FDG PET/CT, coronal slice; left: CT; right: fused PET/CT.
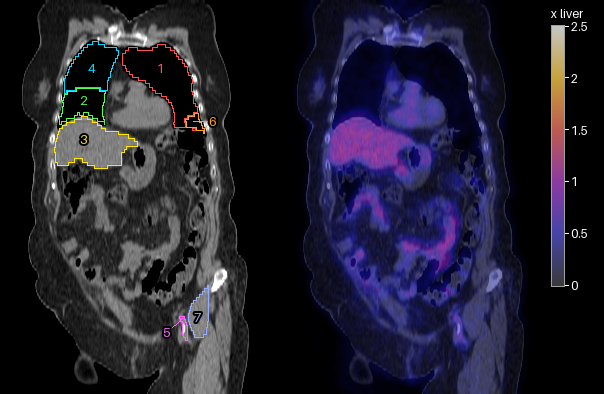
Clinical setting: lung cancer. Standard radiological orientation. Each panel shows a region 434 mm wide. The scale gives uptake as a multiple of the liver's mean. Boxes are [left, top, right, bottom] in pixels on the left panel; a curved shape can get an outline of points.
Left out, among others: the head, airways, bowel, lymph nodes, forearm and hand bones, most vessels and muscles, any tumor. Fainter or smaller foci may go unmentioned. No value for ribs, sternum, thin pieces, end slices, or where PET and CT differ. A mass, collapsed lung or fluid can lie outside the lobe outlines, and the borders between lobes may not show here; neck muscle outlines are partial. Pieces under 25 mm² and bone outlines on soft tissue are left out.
The plane lies in the front part of the trunk.
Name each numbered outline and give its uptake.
1: upper lobe of the left lung, about 0.1 x liver
2: middle lobe of the right lung, about 0.2 x liver
3: liver, mean uptake on this slice 0.9 times the whole liver's mean
4: upper lobe of the right lung, about 0.1 x liver
5: left external iliac or femoral artery
6: lower lobe of the left lung
7: left iliopsoas muscle, about 0.3 x liver
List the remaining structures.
Stomach with its contents: [122, 144, 155, 190]; about 0.5 x liver
Heart muscle: [140, 97, 171, 127]
Left ventricle: [146, 100, 167, 124]; about 0.5 x liver
Right ventricle: [112, 88, 147, 130]; about 0.6 x liver
Aorta: [112, 84, 120, 90]
Left femoral vein: [178, 328, 182, 337]
Pulmonary artery: [129, 81, 143, 87]
Left iliac bone: [212, 269, 226, 290]; about 0.4 x liver
Right clavicle: [110, 28, 116, 33]
Sternum: [111, 31, 145, 46]
Right ribs: [81, 44, 85, 49] and [67, 59, 71, 65] and [60, 78, 63, 83] and [59, 94, 61, 102] and [55, 116, 58, 121] and [50, 134, 53, 143] and [51, 159, 54, 168]
Left ribs: [174, 47, 178, 52] and [185, 59, 189, 65] and [193, 75, 196, 80] and [193, 91, 197, 99] and [198, 103, 202, 112] and [204, 122, 208, 130] and [209, 144, 212, 149] and [211, 166, 215, 174]